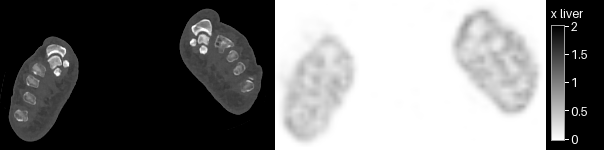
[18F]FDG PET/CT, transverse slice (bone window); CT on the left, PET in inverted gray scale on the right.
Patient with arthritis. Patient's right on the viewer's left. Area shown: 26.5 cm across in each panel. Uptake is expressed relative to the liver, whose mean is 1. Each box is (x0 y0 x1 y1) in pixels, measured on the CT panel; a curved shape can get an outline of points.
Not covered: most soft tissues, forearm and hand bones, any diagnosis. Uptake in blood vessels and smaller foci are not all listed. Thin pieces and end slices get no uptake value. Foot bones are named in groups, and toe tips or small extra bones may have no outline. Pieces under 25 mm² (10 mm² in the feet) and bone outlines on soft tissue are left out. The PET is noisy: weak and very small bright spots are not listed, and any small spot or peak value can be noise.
The slice passes through the ankles or feet.
Outlined structures:
Left metatarsal bones: (215 34 237 62) and (190 30 211 53) and (243 77 254 92) and (233 62 245 75); mean uptake 0.3 times the liver's
Right metatarsal bones: (46 53 68 76) and (26 63 45 87) and (15 106 27 121) and (23 91 34 104); mean uptake 0.3 times the liver's
Left toe bones: (192 17 211 30)
Right toe bones: (46 43 65 52)